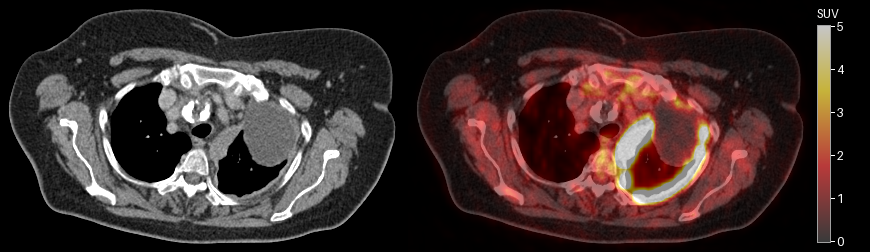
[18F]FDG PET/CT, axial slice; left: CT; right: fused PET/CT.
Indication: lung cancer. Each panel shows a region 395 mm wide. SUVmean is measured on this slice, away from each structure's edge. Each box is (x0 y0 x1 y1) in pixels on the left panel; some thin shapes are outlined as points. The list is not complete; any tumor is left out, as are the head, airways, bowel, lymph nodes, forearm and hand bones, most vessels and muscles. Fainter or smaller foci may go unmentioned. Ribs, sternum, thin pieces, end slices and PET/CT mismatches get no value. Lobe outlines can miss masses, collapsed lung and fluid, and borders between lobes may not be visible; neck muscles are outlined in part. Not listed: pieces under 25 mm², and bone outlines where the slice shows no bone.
The slice passes through the chest.
On this slice:
- Left upper lobe: (224 141 273 186)
- Right upper lobe: (112 84 189 181); SUVmean about 0.6
- Left deep back muscles: (190 196 222 217); SUVmean about 0.7
- Right deep back muscles: (152 192 182 214); SUVmean about 0.9
- Left clavicle: (234 85 242 93)
- Right clavicle: (179 74 191 87)
- Left scapula: outline 330,149 336,150 338,155 326,162 321,180 295,200 289,216 272,219 275,213 285,210 298,194 318,179 324,153
- Right scapula: outline 64,118 77,124 76,146 90,166 96,182 115,196 114,202 87,190 91,181 90,171 74,149 73,131 60,123
- Sternum: (183 65 242 87)
- Vertebrae (parts of two levels): (181 151 207 174) and (159 177 206 194) and (207 194 218 205); SUVmean about 2.6
- Right ribs: (153 70 169 84) and (115 84 134 98) and (99 110 106 129) and (104 138 143 183) and (150 167 180 187)
- Left ribs: (252 76 268 100) and (279 99 294 112) and (303 122 311 141) and (279 153 300 186) and (208 179 236 203)
Increased uptake in the chest, left of the midline, next to the left upper lobe and a left rib covers (205 115 301 204) (peak over SUV 5, where the scale ends).